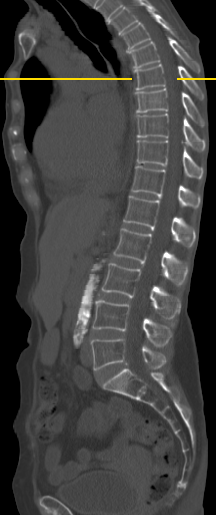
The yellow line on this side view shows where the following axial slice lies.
The slice is at T8.
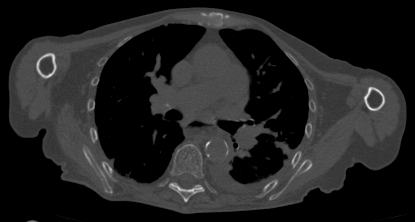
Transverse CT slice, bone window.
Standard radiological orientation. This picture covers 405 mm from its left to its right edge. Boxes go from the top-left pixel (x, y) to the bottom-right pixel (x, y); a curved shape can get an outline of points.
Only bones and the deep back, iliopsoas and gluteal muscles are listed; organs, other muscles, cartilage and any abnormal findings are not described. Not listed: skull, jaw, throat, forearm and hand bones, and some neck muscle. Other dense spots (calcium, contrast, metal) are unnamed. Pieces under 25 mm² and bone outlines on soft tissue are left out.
The T8 vertebra is at (172, 144) to (202, 178) and (169, 184) to (204, 201). Left 3rd rib: (286, 53) to (297, 66). Left 4th rib at (305, 79) to (313, 89). Left 5th rib: (309, 100) to (314, 112). The left 6th rib is at (305, 124) to (311, 138). Left 7th rib at (291, 151) to (301, 167). Left 8th rib: (255, 181) to (276, 196). The left 9th rib is at (205, 182) to (213, 191). Right 3rd rib: (117, 37) to (130, 46). The right 4th rib is at (98, 57) to (107, 66). The right 5th rib is at (91, 77) to (97, 86). The right 6th rib is at (88, 99) to (94, 110). The right 7th rib is at (91, 128) to (97, 143). The right 8th rib is at (103, 162) to (116, 181). Sternum: (199, 13) to (228, 27). The left humerus is at (364, 86) to (384, 111). Right humerus at (36, 52) to (56, 78). Left scapula at (270, 159) to (312, 199). The right scapula is at outline (84, 147) (87, 147) (97, 160) (111, 187) (111, 192) (105, 190) (100, 177) (84, 153). Left deep back muscles at (191, 194) to (221, 209). Right deep back muscles: (152, 190) to (181, 204).